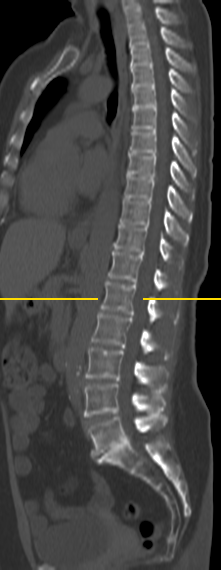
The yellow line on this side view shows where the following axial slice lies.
The slice is at L1.
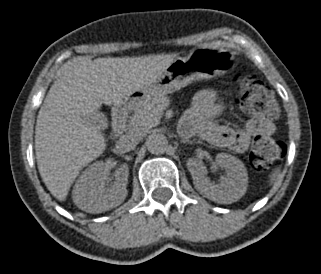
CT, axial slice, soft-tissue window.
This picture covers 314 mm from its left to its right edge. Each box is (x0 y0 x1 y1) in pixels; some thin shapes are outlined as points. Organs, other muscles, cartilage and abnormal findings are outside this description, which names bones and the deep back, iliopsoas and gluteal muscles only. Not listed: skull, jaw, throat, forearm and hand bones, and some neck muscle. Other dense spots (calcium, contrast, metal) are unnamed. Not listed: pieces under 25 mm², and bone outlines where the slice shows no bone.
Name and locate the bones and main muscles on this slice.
The L1 vertebra is at (131 158 194 214). The left 9th rib is at (277 85 287 99). Left 10th rib: (288 143 294 164). Left 11th rib: (252 198 267 210). Left 12th rib at (214 208 227 213). Right 9th rib: (32 94 39 107). Right 10th rib: (28 145 33 167). Right 11th rib at (57 208 73 219). The right 12th rib is at (95 217 108 220). Left deep back muscles at (174 206 237 239). Right deep back muscles: (94 215 162 245). The right psoas is at (134 188 139 196).